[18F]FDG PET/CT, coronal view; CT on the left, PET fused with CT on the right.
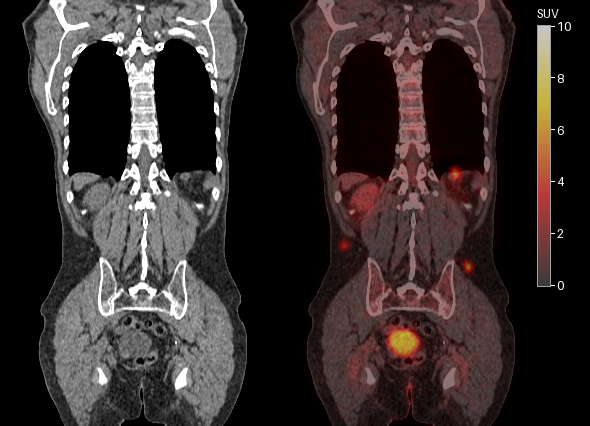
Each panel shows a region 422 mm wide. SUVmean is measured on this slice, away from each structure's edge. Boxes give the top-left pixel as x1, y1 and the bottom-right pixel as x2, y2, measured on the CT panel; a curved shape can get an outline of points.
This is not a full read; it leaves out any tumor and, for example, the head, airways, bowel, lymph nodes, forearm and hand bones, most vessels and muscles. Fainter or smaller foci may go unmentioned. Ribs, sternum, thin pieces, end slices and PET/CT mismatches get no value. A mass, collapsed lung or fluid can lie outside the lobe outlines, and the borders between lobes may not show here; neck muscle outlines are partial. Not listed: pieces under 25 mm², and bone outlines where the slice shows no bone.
The plane lies in the back part of the trunk.
Structures:
- Right kidney: x1=84 y1=182 x2=108 y2=207; SUVmean 2.3
- Liver: x1=73 y1=173 x2=97 y2=189; SUVmean 1.6
- Left lower lobe: x1=154 y1=45 x2=214 y2=175; SUVmean 0.3
- Right lower lobe: x1=68 y1=56 x2=129 y2=177; SUVmean 0.3
- Left upper lobe: x1=166 y1=41 x2=186 y2=44
- Right upper lobe: outline 98,41 104,41 111,45 115,49 113,53 115,55 110,55 92,67 80,72 75,89 69,93 71,77 74,66 79,61 79,56 91,45 96,45; SUVmean 0.4
- Spleen: x1=203 y1=180 x2=211 y2=187
- Left deep back muscles: x1=148 y1=195 x2=190 y2=279 and x1=142 y1=13 x2=161 y2=42; SUVmean 0.6
- Right deep back muscles: x1=95 y1=197 x2=141 y2=284 and x1=115 y1=11 x2=136 y2=42; SUVmean 0.6
- Left gluteus maximus: x1=188 y1=283 x2=231 y2=417; SUVmean 0.6
- Right gluteus maximus: x1=54 y1=283 x2=99 y2=421; SUVmean 0.6
- Left gluteus medius: x1=187 y1=266 x2=200 y2=324; SUVmean 0.7
- Right gluteus medius: x1=83 y1=265 x2=98 y2=320; SUVmean 0.6
- Left ilium: x1=168 y1=261 x2=186 y2=318; SUVmean 1.3
- Left ischium: x1=175 y1=368 x2=186 y2=387
- Right ilium: x1=98 y1=257 x2=116 y2=316; SUVmean 1.3
- Right ischium: x1=99 y1=368 x2=106 y2=384
- Sacrum: x1=111 y1=281 x2=172 y2=314; SUVmean 1.1
- Left scapula: outline 210,0 215,0 214,12 208,21 208,29 214,47 215,72 212,63 212,41 206,26 203,23 201,25 193,25 192,23 187,25 174,20 180,17 187,21 203,21 209,16
- Right scapula: outline 51,0 64,0 62,14 66,23 78,24 84,21 87,23 87,25 83,25 80,29 79,27 76,31 71,29 67,31 61,41 59,59 53,68 49,86 54,113 48,112 45,84 48,80 51,66 59,52 63,28 50,3; SUVmean 1.0
- Vertebrae (parts of 17 levels): x1=137 y1=6 x2=143 y2=10 and x1=138 y1=15 x2=139 y2=22 and x1=137 y1=28 x2=140 y2=37 and x1=118 y1=34 x2=122 y2=42 and x1=154 y1=34 x2=158 y2=37 and x1=129 y1=38 x2=146 y2=48 and x1=141 y1=47 x2=153 y2=53 and x1=124 y1=49 x2=134 y2=57 and x1=130 y1=64 x2=151 y2=78 and x1=131 y1=79 x2=153 y2=95 and x1=131 y1=96 x2=154 y2=110 and x1=131 y1=111 x2=156 y2=125 and x1=131 y1=128 x2=156 y2=142 and x1=132 y1=145 x2=139 y2=157 and x1=149 y1=145 x2=155 y2=157 and x1=148 y1=161 x2=157 y2=187 and x1=130 y1=163 x2=139 y2=187 and x1=152 y1=180 x2=160 y2=192 and x1=130 y1=182 x2=136 y2=194 and x1=165 y1=191 x2=168 y2=194 and x1=135 y1=193 x2=151 y2=207 and x1=143 y1=212 x2=146 y2=228 and x1=141 y1=231 x2=145 y2=249 and x1=141 y1=250 x2=147 y2=267 and x1=141 y1=268 x2=145 y2=279; SUVmean 1.3
- Right ribs: x1=101 y1=34 x2=116 y2=40 and x1=72 y1=43 x2=86 y2=57 and x1=116 y1=47 x2=123 y2=55 and x1=124 y1=60 x2=129 y2=72 and x1=64 y1=68 x2=71 y2=76 and x1=62 y1=83 x2=68 y2=91 and x1=63 y1=98 x2=68 y2=108 and x1=64 y1=114 x2=68 y2=125 and x1=64 y1=135 x2=68 y2=147 and x1=127 y1=145 x2=130 y2=153 and x1=63 y1=160 x2=67 y2=174 and x1=121 y1=169 x2=128 y2=179 and x1=67 y1=191 x2=72 y2=202 and x1=82 y1=210 x2=85 y2=213
- Left ribs: x1=169 y1=28 x2=193 y2=37 and x1=154 y1=43 x2=162 y2=50 and x1=196 y1=47 x2=206 y2=55 and x1=149 y1=60 x2=153 y2=70 and x1=205 y1=64 x2=212 y2=72 and x1=211 y1=81 x2=215 y2=93 and x1=213 y1=103 x2=217 y2=115 and x1=215 y1=128 x2=219 y2=140 and x1=157 y1=145 x2=161 y2=153 and x1=215 y1=156 x2=220 y2=170 and x1=159 y1=171 x2=168 y2=179 and x1=212 y1=188 x2=217 y2=198 and x1=196 y1=203 x2=202 y2=207
There is a focus of increased uptake in the chest, left of the midline, next to the left lower lobe (peak SUV 5.1 in this picture), at x1=184 y1=169 x2=190 y2=177.
There is increased uptake outside the named organs at x1=197 y1=263 x2=202 y2=269 (peak SUV 6.0 in this picture). Uptake is also increased at x1=121 y1=330 x2=149 y2=354 (peak SUV 7.3 in this picture).